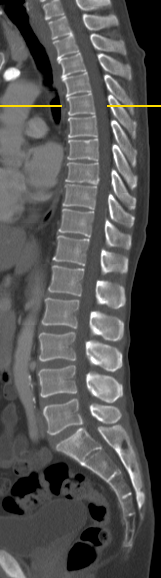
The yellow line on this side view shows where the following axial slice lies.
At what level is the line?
The line crosses the T6 vertebral body.
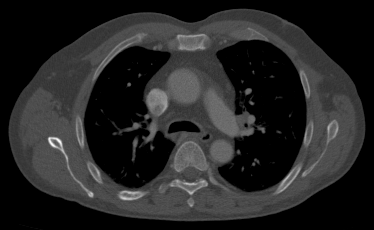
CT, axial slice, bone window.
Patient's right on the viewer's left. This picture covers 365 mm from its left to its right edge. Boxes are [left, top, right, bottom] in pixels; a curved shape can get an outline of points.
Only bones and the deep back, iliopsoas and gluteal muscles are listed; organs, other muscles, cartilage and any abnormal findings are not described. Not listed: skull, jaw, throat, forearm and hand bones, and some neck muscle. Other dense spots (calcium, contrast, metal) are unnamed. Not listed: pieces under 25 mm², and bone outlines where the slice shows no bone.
Part of T5 at [187, 197, 193, 206]. The T6 vertebra is at [174, 142, 206, 172] and [158, 179, 208, 193]. The left 3rd rib is at [258, 33, 268, 41]. Left 4th rib at [300, 71, 310, 98]. Left 5th rib at [303, 123, 313, 147]. The left 6th rib is at [271, 167, 299, 195]. Left 7th rib at [207, 168, 216, 183]. Right 3rd rib: outline 132,37 134,37 135,41 126,45 110,59 92,81 98,66 112,52 115,46. Right 4th rib at [77, 119, 83, 149]. The right 5th rib is at [87, 163, 102, 184]. Right 6th rib at [120, 190, 148, 199]. Sternum at [175, 34, 208, 50]. Left scapula at outline 333,120 335,120 338,124 336,135 328,142 323,154 317,163 309,172 303,176 302,173 319,158 324,150 327,139 327,127. The right scapula is at outline 50,136 55,136 61,140 72,173 92,192 93,196 89,196 72,177 64,155 49,144 48,137. Left deep back muscles: [197, 190, 231, 209]. The right deep back muscles are at [154, 190, 185, 209].